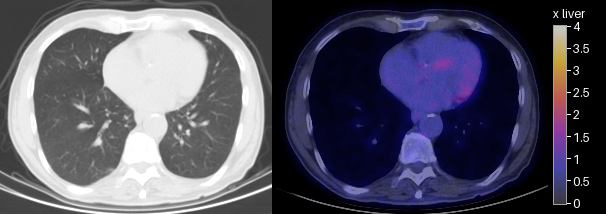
18F-FDG PET/CT, axial slice (lung window); left: CT; right: fused PET/CT.
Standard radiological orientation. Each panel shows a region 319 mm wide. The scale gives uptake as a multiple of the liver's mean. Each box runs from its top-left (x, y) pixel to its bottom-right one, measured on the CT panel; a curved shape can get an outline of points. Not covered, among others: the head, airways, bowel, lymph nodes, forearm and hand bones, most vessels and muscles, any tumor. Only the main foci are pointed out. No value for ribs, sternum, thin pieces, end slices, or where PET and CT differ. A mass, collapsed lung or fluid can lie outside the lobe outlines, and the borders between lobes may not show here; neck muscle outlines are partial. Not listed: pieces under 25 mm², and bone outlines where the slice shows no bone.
The slice passes through the chest.
[{"structure": "left lower lobe", "location": "(159, 78) to (242, 178)", "uptake": "mean uptake 0.3 times the liver's"}, {"structure": "right lower lobe", "location": "(33, 77) to (135, 185)", "uptake": "mean uptake 0.3 times the liver's"}, {"structure": "right middle lobe", "location": "(34, 28) to (130, 86)", "uptake": "mean uptake 0.2 times the liver's"}, {"structure": "left upper lobe", "location": "(189, 29) to (239, 86)", "uptake": "mean uptake 0.2 times the liver's"}, {"structure": "myocardium", "location": "outline (185, 42) (195, 43) (202, 48) (206, 57) (206, 72) (198, 92) (188, 100) (177, 103) (173, 99) (185, 93) (197, 78) (197, 55) (191, 49) (185, 49) (166, 65) (151, 66) (173, 47)"}, {"structure": "left atrium", "location": "(132, 82) to (172, 109)", "uptake": "mean uptake 0.8 times the liver's"}, {"structure": "right atrium", "location": "(103, 50) to (142, 99)", "uptake": "mean uptake 0.8 times the liver's"}, {"structure": "left ventricle", "location": "(149, 50) to (198, 98)", "uptake": "mean uptake 0.9 times the liver's"}, {"structure": "right ventricle", "location": "(127, 32) to (182, 68)", "uptake": "mean uptake 0.7 times the liver's"}, {"structure": "aorta", "location": "(143, 115) to (166, 137)", "uptake": "mean uptake 0.7 times the liver's"}, {"structure": "left deep back muscles", "location": "(147, 180) to (183, 195)", "uptake": "mean uptake 0.4 times the liver's"}, {"structure": "right deep back muscles", "location": "(106, 180) to (137, 197)", "uptake": "mean uptake 0.4 times the liver's"}, {"structure": "sternum", "location": "(122, 18) to (149, 31)"}, {"structure": "vertebrae (parts of two levels)", "location": "(125, 134) to (156, 163) and (116, 169) to (158, 186) and (139, 191) to (144, 197)", "uptake": "mean uptake 0.7 times the liver's"}, {"structure": "right ribs", "location": "(39, 32) to (60, 51) and (28, 78) to (33, 98) and (30, 115) to (35, 133) and (39, 151) to (49, 173) and (68, 186) to (91, 193)"}, {"structure": "left ribs", "location": "(202, 26) to (213, 33) and (236, 53) to (244, 70) and (242, 88) to (247, 105) and (235, 125) to (241, 144) and (201, 167) to (225, 185)"}]